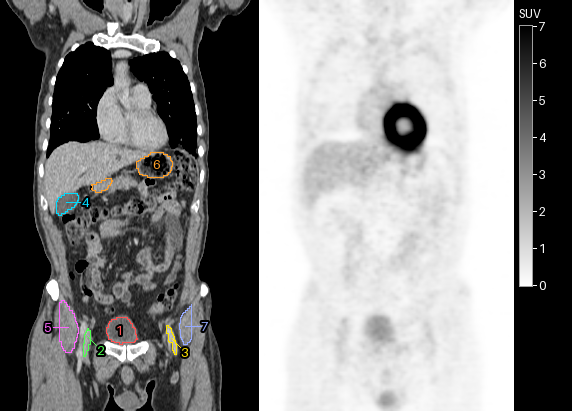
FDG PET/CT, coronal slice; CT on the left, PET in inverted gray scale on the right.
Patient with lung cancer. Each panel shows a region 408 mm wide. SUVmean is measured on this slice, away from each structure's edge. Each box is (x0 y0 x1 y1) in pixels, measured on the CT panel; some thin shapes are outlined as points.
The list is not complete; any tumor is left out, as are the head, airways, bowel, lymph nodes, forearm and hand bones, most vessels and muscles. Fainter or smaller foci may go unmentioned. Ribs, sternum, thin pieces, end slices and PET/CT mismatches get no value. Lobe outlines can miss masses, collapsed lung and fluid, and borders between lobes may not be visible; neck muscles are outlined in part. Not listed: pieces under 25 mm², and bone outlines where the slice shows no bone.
The plane lies in the front part of the trunk.
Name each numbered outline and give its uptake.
1: urinary bladder, peak SUV 3.1 in this picture
2: right external iliac or femoral vein
3: left external iliac or femoral artery
4: gallbladder, SUVmean 0.4, well below the liver
5: right iliopsoas, SUVmean 0.7
6: stomach, SUVmean 1.4, below the liver
7: left iliopsoas
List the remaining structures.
Liver: (43 141 148 213); SUVmean 1.7
Left lower lobe: (169 128 196 155)
Right lower lobe: outline 62,133 74,133 80,137 88,137 90,140 85,140 84,138 83,140 61,142 53,147 47,155 50,141
Right middle lobe: (50 84 104 140); SUVmean 0.5, well below the liver
Left upper lobe: (130 53 196 140); SUVmean 0.5, well below the liver
Right upper lobe: (54 43 112 87); SUVmean 0.5, well below the liver
Pancreas: (108 175 137 192); SUVmean 0.9, below the liver
Myocardium: (126 109 168 149); above SUV 7, the top of the scale
Right atrium: (95 88 121 138); SUVmean 1.3, below the liver
Left ventricle: (135 118 162 145); above SUV 7, the top of the scale
Right ventricle: (110 113 128 144); SUVmean 2.0, above the liver
Aorta: (114 62 130 108)
Right external iliac or femoral artery: outline 83,321 86,327 81,338 81,356 78,357 76,356 76,351 80,339 80,327
Left external iliac or femoral vein: (162 334 165 342)
Portal and splenic vein: (81 169 84 172)
Main pulmonary artery: (132 83 149 108); SUVmean 2.8, above the liver
Left pubic bone: (126 342 147 359); SUVmean 1.1
Left ilium: (201 285 207 296)
Right pubic bone: (103 342 124 361); SUVmean 1.2
Right ilium: (46 280 57 299); SUVmean 0.8
Right clavicle: (108 24 116 35)
Sternum: (111 32 144 52)
Right ribs: (72 45 77 50) and (58 58 62 67) and (52 77 55 83) and (49 98 51 104) and (46 118 49 127) and (42 139 46 149) and (40 165 42 175) and (40 197 46 207)
Left ribs: (169 51 174 57) and (183 66 186 72) and (190 83 194 91) and (195 105 198 113) and (197 126 200 134) and (199 146 203 155) and (199 171 203 181) and (192 199 198 211)